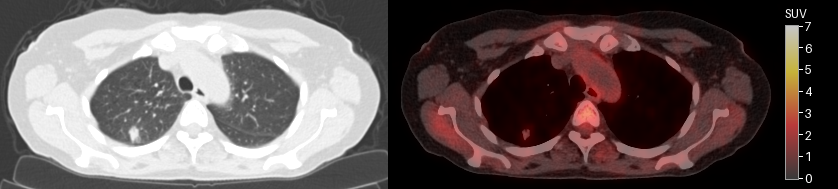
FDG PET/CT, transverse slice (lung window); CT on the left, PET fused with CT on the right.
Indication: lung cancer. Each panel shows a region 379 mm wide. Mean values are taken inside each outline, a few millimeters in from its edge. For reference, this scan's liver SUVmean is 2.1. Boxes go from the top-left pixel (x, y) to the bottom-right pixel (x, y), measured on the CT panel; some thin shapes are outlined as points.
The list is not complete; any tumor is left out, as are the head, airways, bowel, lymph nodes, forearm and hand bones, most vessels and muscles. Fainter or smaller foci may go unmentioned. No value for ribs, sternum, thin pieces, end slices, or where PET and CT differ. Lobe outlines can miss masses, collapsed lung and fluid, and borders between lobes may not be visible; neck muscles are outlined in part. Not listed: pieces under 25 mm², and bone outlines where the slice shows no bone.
The slice passes through the chest.
Anatomy and uptake:
Lower lobe of the left lung: (216, 122) to (275, 146)
Upper lobe of the left lung: (207, 52) to (298, 137); mean SUV 0.4, well below the liver
Upper lobe of the right lung: (90, 56) to (191, 145); mean SUV 0.4, well below the liver
Aorta: (190, 58) to (228, 100); mean SUV 1.1, below the liver
Left paraspinal muscles: (198, 144) to (226, 165); mean SUV 1.4
Right paraspinal muscles: (159, 144) to (188, 163); mean SUV 0.8
Left clavicle: (208, 34) to (226, 50); mean SUV 1.6
Right clavicle: (151, 32) to (174, 50); mean SUV 1.6
Left scapula: outline (323, 109) (335, 109) (336, 113) (327, 117) (317, 135) (297, 151) (296, 158) (300, 164) (289, 167) (279, 162) (265, 168) (269, 157) (288, 152) (317, 131)
Right scapula: outline (49, 106) (62, 109) (65, 128) (73, 137) (96, 151) (110, 154) (117, 166) (99, 156) (92, 156) (85, 166) (78, 164) (76, 160) (81, 155) (81, 149) (65, 133) (59, 117) (46, 112)
Sternum: (171, 26) to (216, 41)
Vertebra: (181, 101) to (206, 126) and outline (176, 135) (183, 135) (190, 139) (197, 139) (204, 135) (209, 135) (212, 138) (204, 141) (198, 147) (193, 160) (192, 153) (186, 144) (179, 140); mean SUV 2.5
Right ribs: (144, 44) to (150, 55) and (133, 47) to (144, 58) and (96, 70) to (106, 83) and (84, 98) to (89, 115) and (90, 125) to (104, 143) and outline (167, 136) (159, 148) (141, 154) (122, 154) (115, 149) (134, 149)
Left ribs: (233, 38) to (248, 51) and (275, 58) to (288, 71) and (301, 84) to (306, 104) and (287, 112) to (302, 137) and outline (220, 140) (243, 149) (263, 149) (273, 146) (275, 148) (258, 157) (250, 157) (227, 150)